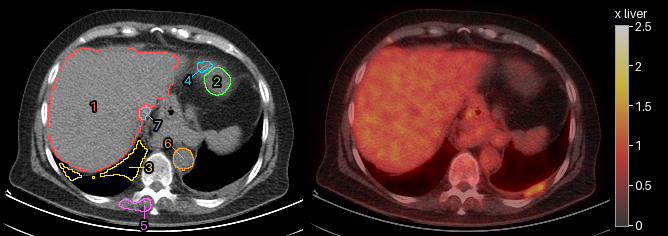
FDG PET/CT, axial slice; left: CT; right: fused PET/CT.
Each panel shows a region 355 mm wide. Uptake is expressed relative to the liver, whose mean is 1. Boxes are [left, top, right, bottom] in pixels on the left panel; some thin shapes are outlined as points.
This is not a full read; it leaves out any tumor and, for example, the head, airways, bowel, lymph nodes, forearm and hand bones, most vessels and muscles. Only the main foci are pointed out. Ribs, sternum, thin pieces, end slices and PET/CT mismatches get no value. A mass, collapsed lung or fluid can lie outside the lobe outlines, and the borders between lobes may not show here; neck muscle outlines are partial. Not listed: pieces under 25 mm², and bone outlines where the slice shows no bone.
Lower chest and upper abdomen.
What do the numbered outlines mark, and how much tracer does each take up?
1: liver, here 1.0 times the whole liver's mean
2: myocardium
3: right lower lobe
4: right ventricle
5: right deep back muscles
6: aorta, mean uptake 0.8 times the liver's
7: inferior vena cava
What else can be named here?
Left lower lobe: [183, 125, 261, 195]; mean uptake 0.4 times the liver's
Spleen: [206, 126, 240, 151]; mean uptake 0.6 times the liver's
Stomach: [165, 95, 178, 110]
Left deep back muscles: [159, 200, 195, 213]; mean uptake 0.3 times the liver's
Vertebrae (parts of two levels): [133, 154, 176, 201] and [151, 209, 156, 214]; mean uptake 0.8 times the liver's
Right ribs: [49, 64, 57, 83] and [42, 102, 46, 123] and [46, 149, 58, 172] and [84, 194, 109, 202]
Left ribs: [228, 46, 237, 54] and [259, 82, 268, 102] and [263, 119, 267, 139] and [247, 160, 261, 183] and [194, 199, 222, 206]
There is a focus of increased uptake in the chest, left of the midline, next to the left lower lobe (peak uptake 1.6 times the liver's mean), at [230, 185, 235, 189].